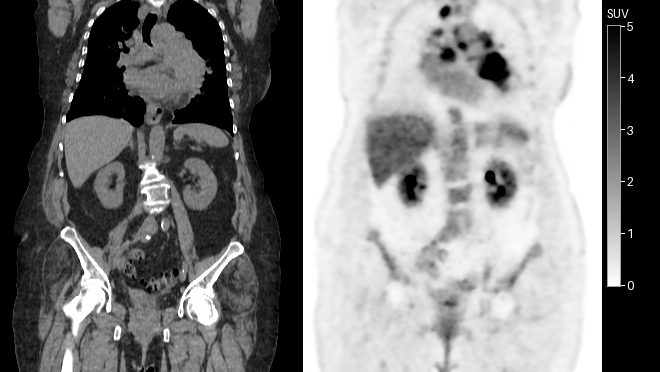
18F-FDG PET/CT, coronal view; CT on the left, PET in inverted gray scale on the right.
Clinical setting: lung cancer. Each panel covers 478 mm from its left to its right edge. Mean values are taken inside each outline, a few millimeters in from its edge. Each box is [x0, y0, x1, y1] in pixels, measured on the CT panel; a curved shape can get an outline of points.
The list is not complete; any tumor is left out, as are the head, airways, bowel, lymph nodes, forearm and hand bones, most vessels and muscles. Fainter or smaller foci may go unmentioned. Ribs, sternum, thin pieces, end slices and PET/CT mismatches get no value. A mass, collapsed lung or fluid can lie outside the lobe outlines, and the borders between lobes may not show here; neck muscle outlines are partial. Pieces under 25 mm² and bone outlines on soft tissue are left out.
The plane lies in the middle of the trunk.
[{"structure": "left adrenal gland", "location": "[173, 142, 177, 148]"}, {"structure": "right adrenal gland", "location": "[124, 137, 133, 150]"}, {"structure": "left kidney", "location": "[182, 158, 216, 210]", "uptake": "SUVmean 3.2"}, {"structure": "right kidney", "location": "[93, 161, 123, 208]", "uptake": "SUVmean 3.8"}, {"structure": "liver", "location": "[64, 116, 132, 187]", "uptake": "SUVmean 3.1"}, {"structure": "left lower lobe", "location": "[172, 86, 231, 134]", "uptake": "SUVmean 0.7"}, {"structure": "right lower lobe", "location": "[67, 61, 144, 125]", "uptake": "SUVmean 0.8"}, {"structure": "right middle lobe", "location": "[86, 54, 120, 74]"}, {"structure": "left upper lobe", "location": "[168, 0, 226, 88]", "uptake": "SUVmean 0.6"}, {"structure": "right upper lobe", "location": "[88, 0, 139, 57]", "uptake": "SUVmean 0.5"}, {"structure": "pancreas", "location": "[196, 147, 200, 150]"}, {"structure": "spleen", "location": "[173, 123, 228, 146]", "uptake": "SUVmean 2.2"}, {"structure": "left atrium", "location": "[130, 68, 175, 97]", "uptake": "SUVmean 2.1"}, {"structure": "aorta", "location": "[149, 125, 164, 159] and [156, 23, 174, 39]", "uptake": "SUVmean 2.3"}, {"structure": "left common iliac artery", "location": "[161, 218, 168, 231]"}, {"structure": "left iliac artery", "location": "[182, 261, 186, 271]"}, {"structure": "right iliac artery", "location": "outline 126,240 128,240 130,243 119,254 116,264 112,266 112,261 118,247 and [144, 233, 151, 239]"}, {"structure": "left iliac vein", "location": "[179, 270, 185, 280]"}, {"structure": "left common iliac vein", "location": "[153, 225, 155, 229]"}, {"structure": "right common iliac vein", "location": "[134, 223, 150, 239]", "uptake": "SUVmean 2.2"}, {"structure": "right iliac vein", "location": "[117, 256, 123, 269]"}, {"structure": "inferior vena cava", "location": "[146, 216, 153, 222]"}, {"structure": "pulmonary artery", "location": "[163, 40, 181, 55] and [120, 56, 139, 64]", "uptake": "SUVmean 2.1"}, {"structure": "left gluteus medius", "location": "[232, 254, 253, 301]", "uptake": "SUVmean 0.7"}, {"structure": "right gluteus medius", "location": "[48, 249, 66, 292]", "uptake": "SUVmean 0.6"}, {"structure": "left gluteus minimus", "location": "[216, 263, 233, 304]", "uptake": "SUVmean 0.6"}, {"structure": "right gluteus minimus", "location": "[63, 246, 80, 292]", "uptake": "SUVmean 0.6"}, {"structure": "left iliopsoas", "location": "outline 171,186 177,193 188,221 195,259 202,260 210,254 217,253 222,247 227,246 222,257 196,276 194,280 190,280 182,257 178,228 173,211 and [205, 330, 214, 341]", "uptake": "SUVmean 0.5"}, {"structure": "right iliopsoas", "location": "outline 123,223 122,236 117,252 112,258 106,273 104,273 85,250 80,239 85,240 90,246 103,249 107,245 113,230", "uptake": "SUVmean 0.6"}, {"structure": "left ilium and acetabulum", "location": "outline 231,242 239,242 242,252 225,263 211,284 213,296 193,297 183,305 182,315 179,317 178,309 186,288 207,268 221,259", "uptake": "SUVmean 1.6"}, {"structure": "left inferior pubic (ischiopubic) ramus", "location": "[162, 328, 168, 341]"}, {"structure": "right ilium and acetabulum", "location": "outline 65,226 73,228 76,238 84,250 105,275 109,284 109,311 106,310 106,302 98,290 94,287 83,287 81,285 84,270 74,247 61,236", "uptake": "SUVmean 1.6"}, {"structure": "right inferior pubic (ischiopubic) ramus", "location": "[113, 326, 120, 339]"}, {"structure": "left femur", "location": "[187, 295, 217, 325]", "uptake": "SUVmean 0.5"}, {"structure": "right femur", "location": "[63, 284, 104, 336] and [61, 347, 72, 371]", "uptake": "SUVmean 0.6"}, {"structure": "vertebrae (parts of five levels)", "location": "[148, 0, 152, 1] and [153, 2, 161, 6] and [140, 163, 162, 183] and [142, 184, 168, 204] and [151, 209, 161, 211]", "uptake": "SUVmean 2.3"}, {"structure": "right ribs", "location": "[96, 9, 103, 15] and [88, 19, 92, 25] and [84, 32, 87, 39] and [82, 47, 86, 53] and [79, 60, 83, 67] and [76, 74, 80, 81] and [68, 93, 72, 101] and [62, 116, 64, 124] and [59, 144, 61, 150]"}, {"structure": "left ribs", "location": "[193, 0, 197, 1] and [208, 11, 215, 17] and [219, 23, 223, 29] and [223, 35, 226, 41] and [224, 49, 228, 55] and [226, 65, 230, 71] and [227, 79, 231, 87] and [229, 98, 233, 108] and [232, 125, 235, 132] and [236, 153, 238, 159]"}]
Increased uptake in or close to the left kidney lies at [182, 170, 192, 183], [190, 186, 202, 199] and [200, 174, 202, 176]; highest among them: peak above SUV 5, the top of the scale. On PET there is increased uptake at [101, 175, 113, 199] and [117, 186, 120, 187], in or next to the right kidney (brightest of these: peak above SUV 5, the top of the scale).
A focus of increased uptake lies in the chest, left of the midline, next to the left upper lobe, at [176, 53, 205, 85]; peak above SUV 5, the top of the scale. A focus of increased uptake lies in the chest, right of the midline, next to the right upper lobe, at [137, 7, 145, 17]; peak above SUV 5, the top of the scale. There is a focus of increased uptake in the chest, near the midline, next to the pulmonary artery (peak above SUV 5, the top of the scale), at [155, 42, 162, 48]. There is a focus of increased uptake in the chest, near the midline, next to the pulmonary artery (peak above SUV 5, the top of the scale), at [138, 47, 150, 59]. Focal uptake in the chest, left of the midline, next to the pulmonary artery and the left upper lobe, at [179, 39, 188, 46]: peak above SUV 5, the top of the scale.